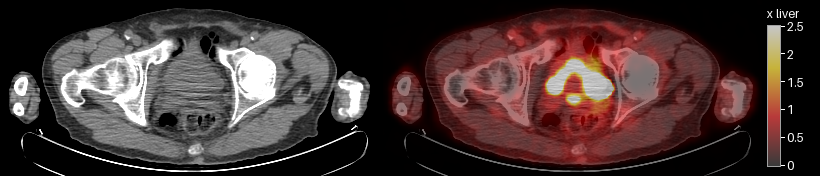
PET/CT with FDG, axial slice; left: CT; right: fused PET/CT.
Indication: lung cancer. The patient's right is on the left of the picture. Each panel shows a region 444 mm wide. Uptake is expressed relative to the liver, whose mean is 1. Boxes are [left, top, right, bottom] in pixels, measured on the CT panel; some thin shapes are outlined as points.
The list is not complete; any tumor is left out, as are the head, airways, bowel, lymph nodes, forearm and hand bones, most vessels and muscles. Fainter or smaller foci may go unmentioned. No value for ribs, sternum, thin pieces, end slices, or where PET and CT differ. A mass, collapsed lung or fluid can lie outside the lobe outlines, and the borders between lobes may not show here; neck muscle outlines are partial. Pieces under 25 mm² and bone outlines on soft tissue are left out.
The slice passes through the pelvis.
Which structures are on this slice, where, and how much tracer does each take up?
[{"structure": "urinary bladder", "location": "[163, 48, 223, 92]", "uptake": "peak above 2.5 times the liver's mean, the top of the scale"}, {"structure": "left external iliac or femoral artery", "location": "[250, 32, 259, 40]"}, {"structure": "right femoral artery", "location": "[124, 30, 132, 38]"}, {"structure": "left external iliac or femoral vein", "location": "[240, 37, 250, 46]"}, {"structure": "right femoral vein", "location": "[131, 35, 141, 45]"}, {"structure": "left gluteus maximus", "location": "[211, 104, 306, 154]", "uptake": "mean uptake 0.3 times the liver's"}, {"structure": "right gluteus maximus", "location": "[73, 109, 178, 156]", "uptake": "mean uptake 0.3 times the liver's"}, {"structure": "left gluteus medius", "location": "[307, 61, 322, 84] and [296, 95, 305, 101]"}, {"structure": "right gluteus medius", "location": "[57, 67, 60, 72]"}, {"structure": "left gluteus minimus", "location": "[283, 55, 303, 91]"}, {"structure": "left iliopsoas", "location": "[251, 33, 292, 52]", "uptake": "mean uptake 0.3 times the liver's"}, {"structure": "right iliopsoas", "location": "[98, 36, 124, 53]", "uptake": "mean uptake 0.3 times the liver's"}, {"structure": "left hip bone around the acetabulum", "location": "outline 240,48 246,48 253,53 241,71 248,85 264,88 273,83 274,91 270,98 245,112 231,126 236,103 235,87 231,70 223,64 221,57 223,51", "uptake": "mean uptake 0.5 times the liver's"}, {"structure": "right acetabulum, superior pubic ramus and ischium", "location": "outline 163,41 165,59 152,65 146,73 143,97 145,125 141,125 129,119 113,100 117,95 137,86 140,81 139,70 126,56 151,49", "uptake": "mean uptake 0.5 times the liver's"}, {"structure": "coccyx or lowest sacrum", "location": "[188, 146, 199, 154]"}, {"structure": "left femur", "location": "[238, 55, 276, 93]", "uptake": "mean uptake 0.1 times the liver's"}, {"structure": "right femur", "location": "[61, 57, 136, 106]", "uptake": "mean uptake 0.3 times the liver's"}]
On PET there is increased uptake at [163, 59, 230, 100] and [184, 95, 197, 103], in or next to the urinary bladder (highest among them: peak above 2.5 times the liver's mean, the top of the scale).